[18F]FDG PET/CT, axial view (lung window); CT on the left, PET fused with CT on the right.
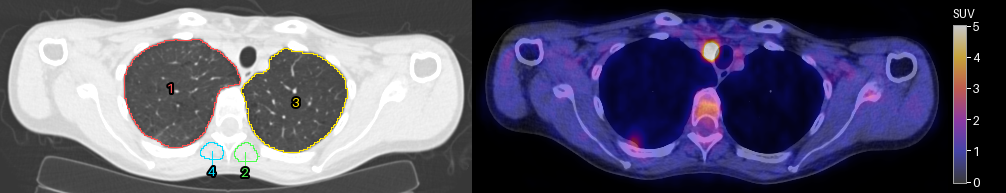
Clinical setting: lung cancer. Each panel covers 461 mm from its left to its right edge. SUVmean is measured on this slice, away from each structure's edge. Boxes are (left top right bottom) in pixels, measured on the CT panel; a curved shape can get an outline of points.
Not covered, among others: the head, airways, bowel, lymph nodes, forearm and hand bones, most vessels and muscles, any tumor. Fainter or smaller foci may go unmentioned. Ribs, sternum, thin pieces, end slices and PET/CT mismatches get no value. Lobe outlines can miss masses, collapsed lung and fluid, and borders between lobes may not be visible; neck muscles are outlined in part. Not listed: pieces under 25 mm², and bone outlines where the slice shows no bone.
Chest.
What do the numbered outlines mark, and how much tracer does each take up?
1: upper lobe of the right lung, mean SUV 0.6
2: left paraspinal muscles, mean SUV 1.0
3: upper lobe of the left lung, mean SUV 0.4
4: right paraspinal muscles, mean SUV 1.1
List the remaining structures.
Left clavicle: (275 21 306 32)
Right clavicle: (179 13 205 24)
Left humerus: (410 52 440 82); mean SUV 0.6
Right humerus: (39 38 67 65); mean SUV 0.9
Left scapula: outline 396,80 405,89 403,97 385,103 362,137 338,150 316,171 314,166 322,164 332,152 355,139 366,128 383,92; mean SUV 1.9
Right scapula: outline 86,83 95,88 101,112 112,131 130,150 143,152 145,159 153,163 152,167 134,157 108,130 95,102 79,94 78,88; mean SUV 1.3
Vertebrae (parts of two levels): (220 88 243 102) and (215 99 243 127) and (212 133 245 158); mean SUV 2.5
Right ribs: (174 33 191 39) and (134 43 148 53) and (117 65 125 79) and (118 97 126 119) and (143 142 199 156)
Left ribs: (289 42 307 50) and (326 57 339 65) and (348 80 354 98) and (334 114 347 133) and (261 148 313 162)
Focal uptake in the chest, near the midline, next to the upper lobe of the right lung, at (227 41 243 60): peak above the display maximum of SUV 5.